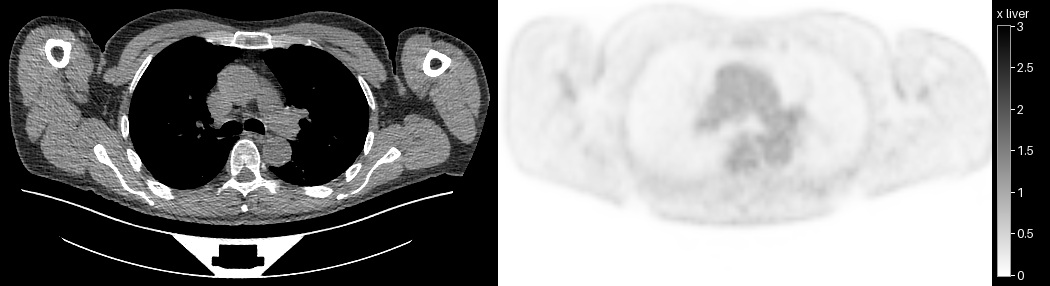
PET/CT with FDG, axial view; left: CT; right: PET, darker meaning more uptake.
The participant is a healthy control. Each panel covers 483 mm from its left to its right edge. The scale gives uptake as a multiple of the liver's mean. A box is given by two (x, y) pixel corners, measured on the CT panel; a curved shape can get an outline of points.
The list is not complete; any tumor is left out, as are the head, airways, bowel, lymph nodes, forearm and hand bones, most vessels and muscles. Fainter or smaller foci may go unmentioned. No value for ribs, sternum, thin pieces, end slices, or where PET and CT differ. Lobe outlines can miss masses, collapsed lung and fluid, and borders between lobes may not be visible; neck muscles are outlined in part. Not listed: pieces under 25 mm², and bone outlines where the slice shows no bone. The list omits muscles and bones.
Thoracic level.
Left lower lobe, (270, 146)-(345, 185), mean uptake 0.3 times the liver's. Right lower lobe, (158, 137)-(237, 188), mean uptake 0.3 times the liver's. The left upper lobe is at (264, 47)-(368, 168), mean uptake 0.2 times the liver's. The right upper lobe is at (129, 39)-(239, 178), mean uptake 0.2 times the liver's. Aorta (218, 65)-(259, 102) and (263, 136)-(291, 165): mean uptake 0.8 times the liver's. Pulmonary artery (260, 88)-(296, 137): mean uptake 0.8 times the liver's.